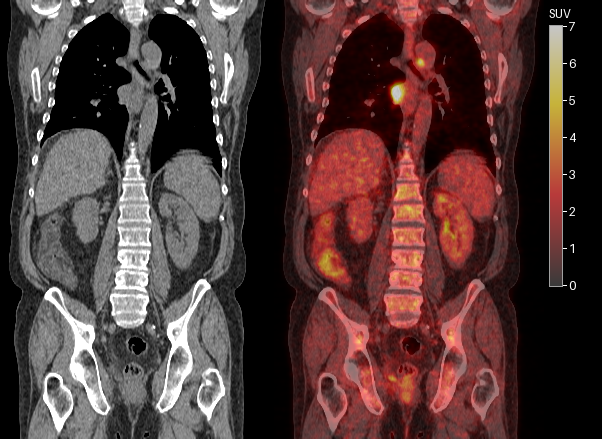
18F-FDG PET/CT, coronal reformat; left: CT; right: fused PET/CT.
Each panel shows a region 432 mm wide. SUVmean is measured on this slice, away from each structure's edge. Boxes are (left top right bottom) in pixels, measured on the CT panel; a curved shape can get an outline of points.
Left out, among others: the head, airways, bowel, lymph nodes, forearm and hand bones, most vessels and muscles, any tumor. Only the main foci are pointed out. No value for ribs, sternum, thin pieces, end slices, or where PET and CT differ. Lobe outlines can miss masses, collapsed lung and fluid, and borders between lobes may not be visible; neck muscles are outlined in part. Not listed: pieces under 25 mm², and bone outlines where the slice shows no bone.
The plane lies in the back part of the trunk.
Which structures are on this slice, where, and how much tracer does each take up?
The right adrenal gland is at (104 167 112 175). Left kidney (158 193 198 267): SUVmean about 2.7. Right kidney (72 197 98 243): SUVmean about 2.4. The liver is at (35 129 110 215), SUVmean about 2.3. Left lower lobe, (151 75 220 173) and (154 79 162 93), SUVmean about 0.5. Right lower lobe (41 71 130 157): SUVmean about 0.6. The left upper lobe is at (149 15 209 82), SUVmean about 0.5. Right upper lobe (57 13 128 83): SUVmean about 0.5. Spleen, (163 154 220 218), SUVmean about 2.1. Aorta, (138 94 158 153) and (141 43 161 70), SUVmean about 1.8. The pulmonary artery is at (163 75 173 93). Left gluteus medius, (197 291 226 367), SUVmean about 1.2. The right gluteus medius is at (29 302 59 380), SUVmean about 1.2. Left gluteus minimus (187 317 207 367): SUVmean about 1.2. Right gluteus minimus, (51 317 73 370), SUVmean about 1.4. Left psoas (151 210 167 294): SUVmean about 1.1. Left iliopsoas, (168 293 190 318), SUVmean about 1.2. Right psoas, (94 210 115 299), SUVmean about 1.2. Right iliopsoas, (65 296 93 322), SUVmean about 1.1. Left ilium, acetabulum and ischium outline 198,280 205,280 209,288 196,302 185,326 185,339 191,356 191,369 182,379 181,389 172,406 164,412 160,412 156,408 156,403 163,393 166,366 168,365 172,346 166,331 168,323 178,319 187,309 191,301 194,285: SUVmean about 2.1. The right ilium, acetabulum and ischium are at outline 50,287 59,289 67,309 74,317 86,325 92,326 93,339 90,343 90,348 97,366 101,393 108,405 106,414 99,414 92,408 85,386 77,380 72,372 71,358 76,346 73,326 69,324 62,311 57,309 57,306 52,301 44,297, SUVmean about 2.0. The sacrum is at (116 317 143 327). Left clavicle: (175 0 183 5). The right clavicle is at (87 0 93 1). Left femur, (197 370 224 419), SUVmean about 0.9. Right femur (43 371 72 430) and (70 371 73 376): SUVmean about 1.0. The left humerus is at (210 0 242 14), SUVmean about 0.7. The right humerus is at (31 0 60 14), SUVmean about 0.6. Left scapula (220 53 232 102) and (212 11 225 20) and (193 0 198 5): SUVmean about 1.6. Right scapula (31 68 39 100) and (71 0 78 5) and (48 11 57 18): SUVmean about 1.9. Vertebrae (parts of 11 levels) (121 0 144 8) and (125 9 142 22) and (133 23 138 25) and (125 148 137 160) and (123 165 143 179) and (119 184 146 200) and (118 204 150 222) and (118 227 150 245) and (118 250 148 269) and (115 270 146 290) and (110 293 148 314): SUVmean about 3.1. Right ribs: (84 15 94 23) and (69 30 76 37) and (62 45 67 52) and (55 56 61 63) and (53 68 58 76) and (48 83 54 91) and (48 98 54 106) and (43 113 48 123) and (37 129 42 140) and (32 154 36 164) and (29 188 32 196). The left ribs are at (163 8 176 14) and (186 19 193 27) and (200 36 205 44) and (207 51 210 59) and (208 64 214 72) and (210 79 215 89) and (211 98 216 108) and (212 114 217 125) and (216 135 221 143) and (222 158 226 166) and (222 184 226 194).
Increased uptake in or close to the left kidney lies at (165 197 170 200), (169 221 174 232) and (177 235 180 237); brightest of these: peak SUV 5.0 in this picture.
Focal uptake in the right lung field, in or next to the right lower lobe, at (116 83 132 104): peak over SUV 7, where the scale ends. Focal uptake in the chest, near the midline, next to the aorta, at (141 58 148 65): peak SUV 6.2 in this picture.
There is also increased uptake at (45 253 62 275) and (116 377 120 380) (highest among them: peak SUV 4.7 in this picture), outside the named organs.